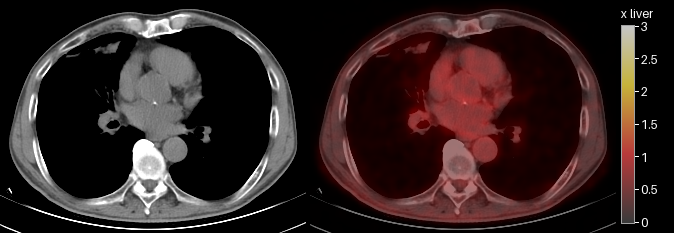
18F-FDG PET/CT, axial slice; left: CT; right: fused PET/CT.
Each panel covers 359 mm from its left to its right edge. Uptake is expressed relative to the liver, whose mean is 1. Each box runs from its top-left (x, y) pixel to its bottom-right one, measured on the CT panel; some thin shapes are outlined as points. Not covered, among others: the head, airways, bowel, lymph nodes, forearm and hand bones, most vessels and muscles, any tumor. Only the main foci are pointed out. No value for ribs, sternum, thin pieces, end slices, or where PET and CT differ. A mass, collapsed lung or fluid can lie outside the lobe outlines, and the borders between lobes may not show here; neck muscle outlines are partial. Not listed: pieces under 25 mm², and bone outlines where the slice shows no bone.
Chest.
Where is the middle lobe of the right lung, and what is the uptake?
At (38, 34) to (134, 113); about 0.3 x liver.
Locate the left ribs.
At (240, 36) to (260, 52) and (268, 70) to (278, 90) and (269, 108) to (277, 136) and outline (263, 160) (265, 165) (257, 181) (236, 200) (241, 187) and outline (168, 174) (172, 183) (183, 193) (198, 200) (216, 203) (205, 206) (181, 201) (165, 181).
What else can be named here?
Right paraspinal muscles: (111, 197) to (142, 215); about 0.4 x liver
Lower lobe of the left lung: (170, 107) to (269, 199) and (186, 119) to (203, 131); about 0.2 x liver
Left paraspinal muscles: (152, 199) to (192, 216); about 0.4 x liver
Right atrium: (117, 58) to (138, 95); about 0.8 x liver
Upper lobe of the left lung: (160, 27) to (271, 124); about 0.2 x liver
Left atrium: (128, 101) to (177, 131); about 0.7 x liver
Right ribs: (60, 37) to (81, 50) and (36, 59) to (51, 78) and (29, 96) to (36, 120) and outline (34, 143) (37, 144) (39, 148) (48, 173) (49, 182) (44, 177) (37, 163) and outline (132, 173) (137, 178) (119, 199) (97, 203) (99, 198) (118, 190)
Upper lobe of the right lung: (50, 57) to (68, 70)
Lower lobe of the right lung: (37, 98) to (142, 197); about 0.2 x liver
Right ventricle: (149, 47) to (192, 82); about 0.7 x liver
Vertebrae (parts of two levels): (134, 149) to (164, 180) and (134, 182) to (143, 191) and (155, 182) to (165, 190) and (133, 189) to (165, 206)
Aorta: (136, 74) to (167, 100) and (163, 137) to (187, 163); about 0.7 x liver
Sternum: (142, 20) to (174, 37)